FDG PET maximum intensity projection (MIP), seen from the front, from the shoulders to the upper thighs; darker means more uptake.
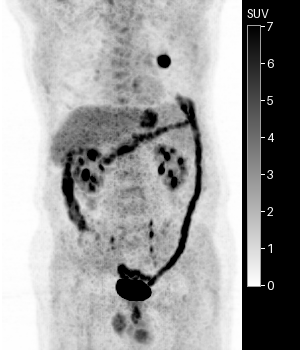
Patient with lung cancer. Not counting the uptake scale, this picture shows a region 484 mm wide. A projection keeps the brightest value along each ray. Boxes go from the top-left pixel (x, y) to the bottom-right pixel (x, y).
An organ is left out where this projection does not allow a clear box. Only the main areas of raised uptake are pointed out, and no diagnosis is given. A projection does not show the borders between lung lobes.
[{"structure": "liver", "location": "(49, 104) to (149, 168)", "uptake": "projected value about SUV 3.7"}, {"structure": "stomach", "location": "(122, 107) to (168, 152)", "uptake": "peak above SUV 7, the top of the scale"}, {"structure": "left kidney", "location": "(149, 140) to (191, 201)", "uptake": "peak above SUV 7, the top of the scale"}, {"structure": "right kidney", "location": "(67, 142) to (107, 203)", "uptake": "peak above SUV 7, the top of the scale"}, {"structure": "urinary bladder", "location": "(114, 262) to (156, 303)", "uptake": "peak above SUV 7, the top of the scale"}]
There is a focus of increased uptake in the left lung field, in or next to the left upper lobe (peak above SUV 7, the top of the scale), at (156, 53) to (171, 67). An area of increased uptake lies over the liver, covering (62, 146) to (88, 180); peak above SUV 7, the top of the scale. A focus of increased uptake lies in the region below the hip bones, left of the midline, at (135, 328) to (147, 341); peak SUV 5.5 in this picture.
Further increased uptake at (131, 302) to (141, 324) and (114, 313) to (126, 332) (highest among them: peak above SUV 7, the top of the scale) lies outside the named organs, though on this projection it may overlap them. There is also increased uptake at (152, 98) to (202, 279), (61, 179) to (89, 231), (97, 143) to (133, 165) and (148, 227) to (154, 239) on this projection (highest among them: peak above SUV 7, the top of the scale).